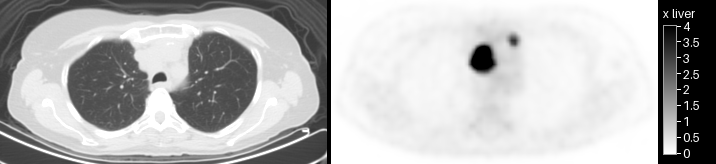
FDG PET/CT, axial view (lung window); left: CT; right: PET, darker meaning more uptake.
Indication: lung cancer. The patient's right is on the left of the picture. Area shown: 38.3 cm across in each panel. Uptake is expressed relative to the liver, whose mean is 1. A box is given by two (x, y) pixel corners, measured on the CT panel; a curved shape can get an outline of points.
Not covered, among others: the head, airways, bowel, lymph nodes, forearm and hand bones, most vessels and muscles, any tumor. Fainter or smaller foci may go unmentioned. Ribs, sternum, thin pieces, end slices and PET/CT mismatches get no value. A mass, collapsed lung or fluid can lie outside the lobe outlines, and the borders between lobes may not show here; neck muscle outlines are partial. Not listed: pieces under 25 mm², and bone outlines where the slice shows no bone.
The slice passes through the chest.
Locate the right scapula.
Outline (45, 99) (49, 99) (52, 102) (56, 115) (63, 123) (96, 142) (91, 144) (83, 143) (82, 137) (78, 132) (62, 124) (50, 106) (43, 105) (42, 102).
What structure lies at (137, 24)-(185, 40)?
Sternum.
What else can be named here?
Right ribs: (88, 38)-(98, 47) and (62, 65)-(67, 85) and (68, 103)-(80, 121) and (141, 109)-(148, 119) and outline (137, 121) (139, 121) (138, 124) (133, 130) (115, 136) (104, 137) (97, 132) (98, 130) (104, 132) (125, 130)
Left upper lobe: (170, 32)-(256, 132); mean uptake 0.1 times the liver's
Left lower lobe: (179, 114)-(207, 132)
Right deep back muscles: (134, 128)-(157, 143); mean uptake 0.4 times the liver's
Left scapula: (228, 98)-(276, 144)
Vertebrae (parts of two levels): (149, 89)-(170, 108) and outline (151, 108) (157, 109) (153, 118) (158, 124) (165, 120) (166, 115) (161, 109) (166, 108) (169, 116) (184, 130) (180, 132) (170, 125) (161, 129) (149, 126) (136, 133) (134, 130) (137, 126) (149, 118)
Right upper lobe: (67, 39)-(148, 131); mean uptake 0.2 times the liver's
Left ribs: (213, 28)-(227, 34) and (252, 48)-(260, 65) and (253, 83)-(260, 102) and (171, 108)-(188, 128) and (208, 119)-(241, 137)
Left deep back muscles: (163, 129)-(184, 143); mean uptake 0.3 times the liver's
Focal uptake in the chest, near the midline, next to the right upper lobe, at (137, 42)-(166, 74): peak above 4 times the liver's mean, the top of the scale. Focal uptake in the chest, left of the midline, next to the sternum and the left upper lobe, at (177, 35)-(188, 46): peak uptake 3.3 times the liver's mean.